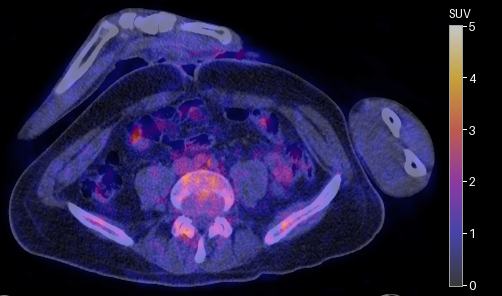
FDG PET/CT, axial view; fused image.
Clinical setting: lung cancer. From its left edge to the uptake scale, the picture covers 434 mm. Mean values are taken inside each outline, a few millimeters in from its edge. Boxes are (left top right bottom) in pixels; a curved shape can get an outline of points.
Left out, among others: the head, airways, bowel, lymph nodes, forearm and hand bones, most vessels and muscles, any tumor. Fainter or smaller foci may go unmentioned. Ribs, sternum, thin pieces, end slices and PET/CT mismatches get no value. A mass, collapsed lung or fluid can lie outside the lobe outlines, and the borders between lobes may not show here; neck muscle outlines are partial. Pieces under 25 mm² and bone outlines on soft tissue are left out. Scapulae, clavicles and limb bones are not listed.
Lower abdomen, at the iliac crests.
The left iliac artery is at (208 157 217 169). Right iliac artery at (192 154 205 165). Right iliac vein at (177 165 182 170). Left deep back muscles, (208 234 257 270), SUVmean 0.8. Right deep back muscles (140 233 193 272): SUVmean 1.0. Left gluteus medius at outline 328,208 331,208 330,213 321,224 304,235 291,238 298,226. The right gluteus medius is at (92 231 100 236). Left psoas (232 160 265 202): SUVmean 0.9. Right psoas, (137 166 173 207), SUVmean 1.1. The left hip bone is at outline 337,173 341,174 341,182 333,198 277,241 266,244 268,231 292,213 310,205, SUVmean 1.5. Right hip bone, outline 66,202 124,231 133,244 125,246 83,224, SUVmean 1.5. Vertebrae (parts of two levels), (171 170 233 209) and (172 216 190 235) and (215 217 231 236) and (178 222 193 236) and (209 223 224 236) and (195 239 205 261), SUVmean 2.3.